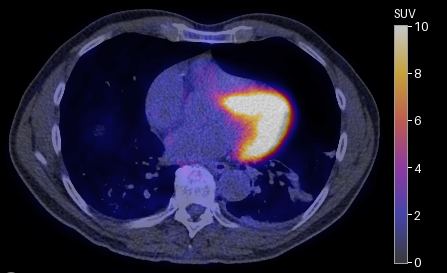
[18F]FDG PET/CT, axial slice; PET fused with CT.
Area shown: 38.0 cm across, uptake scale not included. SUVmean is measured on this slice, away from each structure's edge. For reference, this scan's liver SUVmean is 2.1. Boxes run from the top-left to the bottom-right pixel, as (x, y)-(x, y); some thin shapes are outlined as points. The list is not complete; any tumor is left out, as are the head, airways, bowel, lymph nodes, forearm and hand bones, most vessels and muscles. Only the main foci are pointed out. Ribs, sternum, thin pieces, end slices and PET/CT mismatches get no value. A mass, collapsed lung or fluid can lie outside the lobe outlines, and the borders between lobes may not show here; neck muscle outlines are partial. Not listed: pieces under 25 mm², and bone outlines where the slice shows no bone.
Chest.
| Structure | Location | Uptake |
|---|---|---|
| lower lobe of the left lung | (277, 140)-(318, 151) | - |
| lower lobe of the right lung | (60, 117)-(177, 219) | mean SUV 1.0, below the liver |
| middle lobe of the right lung | (60, 33)-(208, 129) | mean SUV 0.5, well below the liver |
| upper lobe of the left lung | (212, 38)-(339, 150) | mean SUV 0.2, well below the liver |
| upper lobe of the right lung | (198, 43)-(207, 46) | - |
| heart muscle | outline (257, 86) (282, 90) (290, 98) (293, 111) (281, 139) (261, 154) (245, 156) (238, 151) (239, 145) (256, 143) (266, 135) (275, 118) (276, 106) (267, 99) (228, 106) (218, 98) | above the display maximum of SUV 10 |
| left atrium | (166, 123)-(234, 159) | mean SUV 1.8, similar to the liver |
| right atrium | (145, 67)-(184, 128) | mean SUV 1.8, similar to the liver |
| left ventricle | (209, 100)-(273, 143) | mean SUV 6.4, well above the liver |
| right ventricle | (194, 63)-(259, 96) | mean SUV 2.4, similar to the liver |
| aorta | (218, 169)-(250, 200) and (185, 98)-(197, 114) | mean SUV 1.6, below the liver |
| left paraspinal muscles | (197, 227)-(251, 251) | mean SUV 0.7 |
| right paraspinal muscles | (138, 223)-(187, 248) | mean SUV 0.7 |
| right scapula | (36, 153)-(44, 163) | - |
| sternum | (181, 26)-(231, 42) | - |
| vertebrae (parts of two levels) | (175, 166)-(213, 186) and (175, 189)-(213, 206) and (177, 206)-(188, 217) and (200, 210)-(211, 217) and (175, 215)-(213, 236) | - |
| right ribs | (78, 36)-(104, 54) and (54, 84)-(64, 105) and (52, 126)-(60, 154) and (63, 177)-(91, 216) and outline (172, 198) (176, 202) (175, 210) (160, 221) (150, 225) (134, 225) (132, 223) (163, 212) | - |
| left ribs | (300, 44)-(325, 65) and (335, 90)-(344, 109) and (335, 133)-(345, 160) and (292, 187)-(327, 229) and (213, 203)-(237, 227) | - |